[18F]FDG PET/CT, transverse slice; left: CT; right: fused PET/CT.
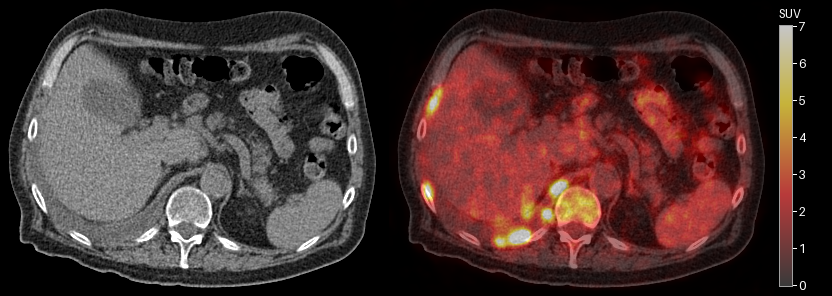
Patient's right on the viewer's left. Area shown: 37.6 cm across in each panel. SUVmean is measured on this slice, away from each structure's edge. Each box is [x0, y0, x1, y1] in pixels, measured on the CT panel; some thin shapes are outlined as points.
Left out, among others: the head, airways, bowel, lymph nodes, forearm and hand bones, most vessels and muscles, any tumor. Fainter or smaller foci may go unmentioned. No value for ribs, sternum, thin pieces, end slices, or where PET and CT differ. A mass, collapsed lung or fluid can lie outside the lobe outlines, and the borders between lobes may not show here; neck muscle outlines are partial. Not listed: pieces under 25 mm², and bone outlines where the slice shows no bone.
Abdominal level.
[{"structure": "left adrenal", "location": "[237, 176, 250, 195]"}, {"structure": "right adrenal", "location": "[156, 167, 169, 184]"}, {"structure": "gallbladder", "location": "[82, 81, 140, 124]", "uptake": "mean SUV 1.4"}, {"structure": "liver", "location": "[37, 45, 200, 221] and [125, 93, 138, 107]", "uptake": "mean SUV 1.9 away from the focus"}, {"structure": "pancreas", "location": "[247, 134, 275, 203] and [205, 111, 233, 130]", "uptake": "mean SUV 1.6"}, {"structure": "spleen", "location": "[267, 181, 341, 247]", "uptake": "mean SUV 2.3"}, {"structure": "stomach with its contents", "location": "[182, 93, 207, 113]", "uptake": "mean SUV 2.7"}, {"structure": "aorta", "location": "[199, 168, 230, 197]", "uptake": "mean SUV 1.6"}, {"structure": "IVC", "location": "[162, 150, 186, 164]", "uptake": "mean SUV 1.8"}, {"structure": "portal or splenic vein", "location": "[128, 119, 175, 141] and outline 225,133 236,136 249,151 249,178 242,173 239,154 222,137", "uptake": "mean SUV 1.4"}, {"structure": "left paraspinal muscles", "location": "[191, 244, 261, 270]", "uptake": "mean SUV 0.8"}, {"structure": "right paraspinal muscles", "location": "[122, 242, 178, 266]", "uptake": "mean SUV 1.0"}, {"structure": "vertebra", "location": "[166, 187, 211, 228] and outline 171,232 178,233 183,239 192,236 201,238 201,242 194,243 188,249 185,258 187,268 180,266 182,257 180,244 171,240", "uptake": "overlapped by the focus"}, {"structure": "right ribs", "location": "[28, 118, 36, 138] and [33, 184, 46, 210] and [136, 228, 157, 241] and [70, 231, 89, 244]"}, {"structure": "left ribs", "location": "[348, 134, 355, 152] and [344, 187, 353, 206] and [298, 236, 318, 250] and [219, 237, 240, 249]"}]
Focal uptake in the abdomen, right of the midline, next to the right paraspinal muscles, at [105, 227, 142, 246]: peak above the display maximum of SUV 7. Focal uptake at the edge of the spine, at [160, 179, 208, 221]: peak above the display maximum of SUV 7. There is a focus of increased uptake at the edge of a right rib (peak above the display maximum of SUV 7), at [35, 182, 44, 199]. Focal uptake at the edge of the liver, at [133, 204, 144, 218]: SUV up to 5.9 here.
There is increased uptake at [38, 89, 52, 113] and [152, 208, 165, 221] (highest among them: peak above the display maximum of SUV 7).